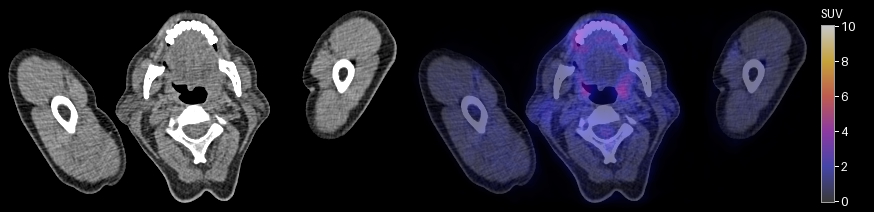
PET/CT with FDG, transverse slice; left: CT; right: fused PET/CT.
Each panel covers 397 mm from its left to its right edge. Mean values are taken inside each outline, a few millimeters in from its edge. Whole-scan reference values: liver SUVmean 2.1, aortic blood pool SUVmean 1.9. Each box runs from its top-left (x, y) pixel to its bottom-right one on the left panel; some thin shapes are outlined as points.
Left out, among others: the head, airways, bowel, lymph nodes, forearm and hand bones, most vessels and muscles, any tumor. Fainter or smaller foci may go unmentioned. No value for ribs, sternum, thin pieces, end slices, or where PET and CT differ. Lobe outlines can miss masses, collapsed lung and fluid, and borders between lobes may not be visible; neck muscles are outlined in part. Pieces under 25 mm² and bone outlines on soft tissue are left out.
Level of the upper cervical spine.
Left humerus (333, 58) to (353, 92): SUVmean about 0.7. The right humerus is at (51, 94) to (77, 133), SUVmean about 1.0. Cervical vertebra outline (189, 106) (201, 107) (208, 119) (182, 125) (181, 131) (186, 137) (199, 140) (212, 126) (222, 129) (205, 147) (204, 162) (194, 162) (196, 157) (192, 150) (168, 133) (171, 118) (175, 120) and (217, 117) to (225, 123): SUVmean about 1.6.
Focal uptake at the level of the upper neck, left of the midline, in front of the spine, at (206, 76) to (217, 98): peak SUV 4.0 in this picture. A focus of increased uptake lies at the level of the upper neck, right of the midline, in front of the spine, at (171, 80) to (179, 95); peak SUV 3.8 in this picture. A focus of increased uptake lies at the level of the upper neck, over 4 cm in front of the spine, at (162, 29) to (176, 51); peak SUV 3.6 in this picture.